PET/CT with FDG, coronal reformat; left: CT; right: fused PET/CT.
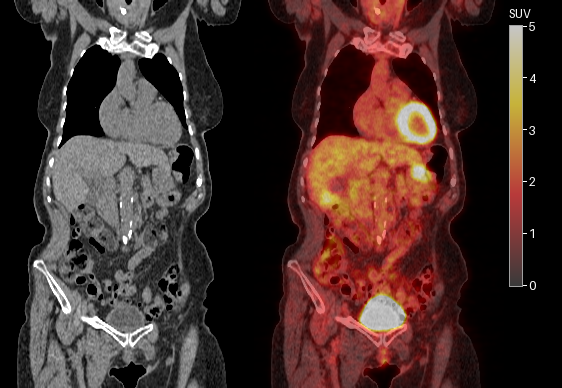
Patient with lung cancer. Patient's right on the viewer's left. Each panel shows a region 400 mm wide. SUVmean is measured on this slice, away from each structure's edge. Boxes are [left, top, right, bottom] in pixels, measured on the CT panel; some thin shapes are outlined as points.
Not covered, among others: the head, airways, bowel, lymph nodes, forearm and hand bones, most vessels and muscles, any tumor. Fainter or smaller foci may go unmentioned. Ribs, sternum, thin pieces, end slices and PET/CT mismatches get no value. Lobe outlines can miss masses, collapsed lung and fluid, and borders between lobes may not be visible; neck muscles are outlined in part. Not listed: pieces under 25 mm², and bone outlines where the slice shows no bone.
The plane lies in the front part of the trunk.
Bladder [106, 306, 143, 331]: peak above the display maximum of SUV 5. The gallbladder is at [86, 191, 93, 201]. Liver, [51, 135, 168, 211], mean SUV 2.7. Lower lobe of the right lung at outline 79,129 94,129 95,131 101,131 102,134 100,136 93,136 92,134 74,134 60,145 63,135 71,133 72,131 78,131. Middle lobe of the right lung [63, 86, 108, 134]: mean SUV 0.5. The upper lobe of the left lung is at [139, 54, 185, 126], mean SUV 0.5. Upper lobe of the right lung, [68, 45, 119, 91], mean SUV 0.5. Pancreas [141, 178, 151, 194]: mean SUV 2.4. Stomach with its contents, [151, 167, 173, 194], mean SUV 3.2. The left lobe of the thyroid is at [128, 0, 135, 8]. Right lobe of the thyroid: [120, 0, 125, 5]. Heart muscle outline 153,101 168,103 176,114 181,126 181,136 172,145 157,143 151,140 142,130 142,109: above the display maximum of SUV 5. Right atrium [98, 88, 125, 136]: mean SUV 2.0. Left ventricle [150, 107, 176, 141]: mean SUV 3.3. Right ventricle, [121, 92, 154, 141], mean SUV 2.1. Aorta, [120, 169, 132, 237] and [116, 60, 134, 102], mean SUV 2.1. The right external iliac or femoral artery is at [88, 302, 92, 308]. Right external iliac or femoral vein: [89, 307, 93, 314]. IVC: [102, 178, 117, 224]. The portal or splenic vein is at [87, 174, 96, 177]. Pulmonary artery, [137, 79, 154, 95], mean SUV 1.9. Right gluteus medius: [35, 287, 39, 310]. The right gluteus minimus is at [39, 272, 52, 314], mean SUV 0.8. Right iliopsoas muscle [56, 279, 85, 312] and [58, 328, 76, 344]: mean SUV 1.2. The left pubis is at [128, 324, 151, 346], mean SUV 1.7. Right iliac bone outline 37,259 41,259 45,269 63,292 68,302 68,312 62,310 60,302 51,290 48,279 35,267 34,261: mean SUV 1.3. Right pubis, outline 81,317 88,317 89,319 97,317 106,322 118,332 126,334 127,344 122,346 104,329 94,327, mean SUV 1.5. Left clavicle: [136, 32, 149, 42]. Right clavicle [109, 26, 124, 44]: mean SUV 1.4. The sternum is at [113, 39, 146, 57]. Right ribs: [97, 37, 104, 46] and [80, 49, 85, 55] and [70, 67, 72, 76] and [64, 88, 66, 95] and [64, 103, 66, 110] and [61, 118, 64, 126] and [57, 137, 60, 145] and [50, 159, 52, 166] and [46, 178, 49, 185] and [48, 197, 50, 201]. Left ribs at [167, 58, 170, 63] and [178, 73, 181, 80] and [183, 92, 184, 98] and [185, 111, 187, 117] and [188, 127, 192, 134] and [196, 148, 197, 158] and [197, 176, 200, 185].
Increased uptake in or close to the bladder lies at [106, 294, 150, 329]; peak above the display maximum of SUV 5.